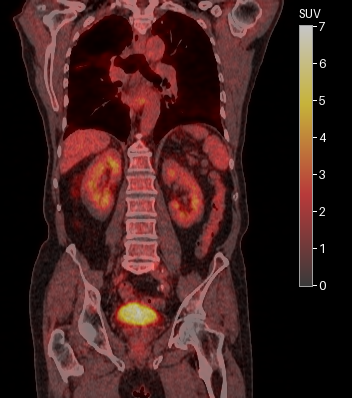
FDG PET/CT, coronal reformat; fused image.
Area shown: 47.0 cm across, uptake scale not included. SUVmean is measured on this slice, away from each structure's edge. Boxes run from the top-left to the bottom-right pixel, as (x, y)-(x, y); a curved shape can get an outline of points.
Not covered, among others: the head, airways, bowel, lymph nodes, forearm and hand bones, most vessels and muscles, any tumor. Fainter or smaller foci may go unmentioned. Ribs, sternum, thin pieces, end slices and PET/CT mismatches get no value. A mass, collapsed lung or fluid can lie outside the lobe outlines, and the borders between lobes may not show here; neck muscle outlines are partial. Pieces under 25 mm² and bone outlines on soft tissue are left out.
The plane lies in the back part of the trunk.
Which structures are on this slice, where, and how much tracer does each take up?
Urinary bladder, (117, 306)-(134, 322) and (142, 310)-(156, 322), peak SUV 6.3 in this picture. Left kidney, (162, 158)-(203, 226), SUVmean about 2.3. Right kidney (80, 148)-(120, 221): SUVmean about 2.4. The liver is at (59, 130)-(109, 172), SUVmean about 2.2. The left lower lobe is at (154, 75)-(222, 142) and (155, 83)-(158, 85), SUVmean about 0.6. The right lower lobe is at (65, 88)-(129, 140), SUVmean about 0.5. Right middle lobe (68, 73)-(114, 100): SUVmean about 0.5. Left upper lobe, (152, 11)-(217, 80), SUVmean about 0.5. Right upper lobe (70, 15)-(132, 78): SUVmean about 0.5. The pancreas is at (187, 156)-(196, 164). Spleen (182, 126)-(228, 168): SUVmean about 2.0. Aorta, (140, 92)-(160, 134) and (145, 38)-(163, 61), SUVmean about 1.9. Left iliac artery at (162, 268)-(166, 275). The left iliac vein is at (150, 268)-(169, 290), SUVmean about 1.5. Pulmonary artery, (158, 66)-(176, 89) and (113, 73)-(123, 80), SUVmean about 1.7. Left gluteus medius, (217, 268)-(234, 324), SUVmean about 0.9. Right gluteus medius, (46, 253)-(76, 329), SUVmean about 1.0. Left gluteus minimus (203, 280)-(219, 326): SUVmean about 0.8. The right gluteus minimus is at (68, 282)-(83, 328), SUVmean about 0.9. Left psoas (156, 186)-(179, 269): SUVmean about 0.9. The left iliopsoas is at outline (211, 261) (212, 267) (207, 277) (194, 286) (185, 296) (178, 296) (178, 280) (184, 278) (186, 274) (193, 270) (204, 274), SUVmean about 0.8. Right psoas, (106, 184)-(124, 251), SUVmean about 0.8. The right iliopsoas is at (81, 257)-(102, 286), SUVmean about 0.9. Left ilium and acetabulum outline (217, 252) (222, 253) (228, 264) (215, 274) (206, 287) (200, 304) (204, 312) (202, 322) (193, 320) (179, 330) (179, 337) (185, 344) (184, 348) (174, 344) (168, 346) (173, 323) (182, 300) (211, 273) (213, 257): SUVmean about 0.9. The left inferior pubic (ischiopubic) ramus and ischium are at (152, 355)-(162, 369). The right ilium, acetabulum and ischium are at outline (68, 244) (73, 244) (83, 275) (96, 287) (99, 293) (100, 318) (102, 319) (112, 354) (123, 362) (122, 371) (117, 369) (116, 364) (111, 359) (87, 343) (86, 338) (79, 329) (78, 319) (84, 305) (84, 282) (78, 265) (70, 256) (70, 253) (66, 251), SUVmean about 0.7. The sacrum is at (122, 259)-(153, 273), SUVmean about 1.7. Left clavicle at (199, 2)-(210, 8). The right clavicle is at (56, 0)-(84, 10), SUVmean about 1.2. Left femur, (178, 319)-(226, 397), SUVmean about 0.6. The right femur is at (48, 329)-(82, 382), SUVmean about 0.6. Left humerus, (231, 0)-(261, 29), SUVmean about 0.5. Right humerus at (37, 4)-(47, 22). Left scapula, (227, 11)-(245, 38) and (211, 6)-(220, 16), SUVmean about 0.9. The right scapula is at outline (65, 8) (75, 9) (76, 14) (71, 22) (66, 22) (58, 28) (55, 36) (51, 71) (51, 85) (57, 103) (57, 108) (54, 110) (44, 78) (46, 47) (51, 40) (50, 30) (45, 23) (45, 19) (51, 9), SUVmean about 0.9. Vertebrae (parts of 9 levels) (129, 0)-(135, 1) and (149, 0)-(157, 1) and (116, 0)-(157, 20) and (133, 21)-(149, 33) and (136, 135)-(140, 138) and (128, 141)-(147, 151) and (128, 152)-(152, 170) and (126, 175)-(156, 192) and (126, 197)-(155, 215) and (126, 220)-(156, 237) and (123, 240)-(158, 260): SUVmean about 1.7. The right ribs are at (111, 4)-(114, 7) and (84, 17)-(93, 25) and (130, 17)-(131, 22) and (72, 32)-(78, 40) and (66, 49)-(71, 57) and (64, 64)-(67, 72) and (63, 79)-(67, 87) and (64, 96)-(67, 106) and (62, 118)-(65, 130) and (57, 146)-(60, 155) and (54, 178)-(56, 187) and (57, 205)-(59, 209). Left ribs: (161, 2)-(184, 12) and (197, 19)-(205, 27) and (210, 38)-(214, 44) and (215, 54)-(219, 63) and (218, 73)-(222, 82) and (220, 92)-(225, 102) and (220, 107)-(224, 117) and (224, 130)-(228, 142) and (229, 158)-(232, 168) and (233, 191)-(237, 198).
Increased uptake in or close to the urinary bladder lies at (119, 302)-(155, 324); peak SUV 6.8 in this picture. On PET there is increased uptake at (109, 161)-(115, 166), in or next to the right kidney (peak SUV 4.1 in this picture).